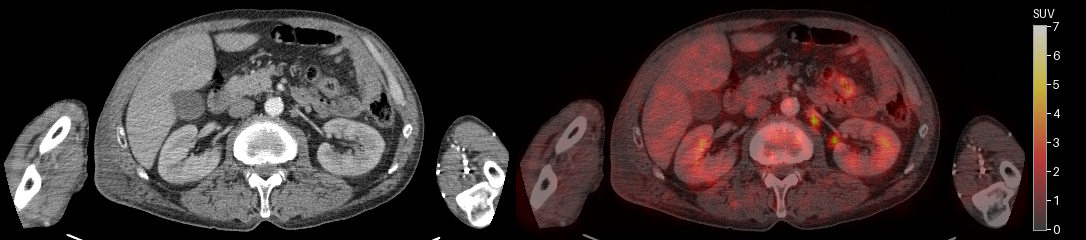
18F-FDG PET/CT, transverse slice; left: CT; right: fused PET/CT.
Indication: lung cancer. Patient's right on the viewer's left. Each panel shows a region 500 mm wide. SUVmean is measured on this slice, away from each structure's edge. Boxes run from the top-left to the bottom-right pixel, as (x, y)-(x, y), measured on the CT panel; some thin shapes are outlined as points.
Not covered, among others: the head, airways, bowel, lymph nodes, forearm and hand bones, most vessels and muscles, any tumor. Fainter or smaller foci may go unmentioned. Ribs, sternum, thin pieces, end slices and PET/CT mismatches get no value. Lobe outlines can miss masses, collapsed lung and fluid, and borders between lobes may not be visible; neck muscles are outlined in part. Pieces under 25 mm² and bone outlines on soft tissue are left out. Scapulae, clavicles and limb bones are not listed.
Abdominal level.
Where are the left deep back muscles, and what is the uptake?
At (272, 181)-(342, 217); SUVmean 0.7.
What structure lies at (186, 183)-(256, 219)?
Right deep back muscles, SUVmean 0.8.
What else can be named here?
Inferior vena cava: (229, 100)-(254, 116); SUVmean 1.4, similar to the liver
Pancreas: (224, 70)-(271, 97); SUVmean 1.1, below the liver
Right psoas: (224, 146)-(233, 166)
Left kidney: (317, 118)-(384, 174); SUVmean 1.9, above the liver
Right kidney: (158, 124)-(219, 182); SUVmean 1.9, above the liver
Aorta: (264, 97)-(283, 114); SUVmean 2.0, above the liver
Left rib: (403, 124)-(411, 136)
Left psoas: (298, 138)-(311, 169)
Vertebra: outline (241, 135) (245, 144) (242, 151) (252, 160) (263, 154) (282, 158) (288, 153) (289, 144) (294, 146) (293, 157) (283, 162) (243, 162) (234, 153) (235, 141) and (249, 174)-(280, 216)
Liver: (126, 33)-(214, 168) and (215, 33)-(257, 51); SUVmean 1.3
Right ribs: (117, 129)-(126, 145) and (140, 172)-(146, 177)
Gallbladder: (171, 90)-(203, 119); SUVmean 1.1, below the liver